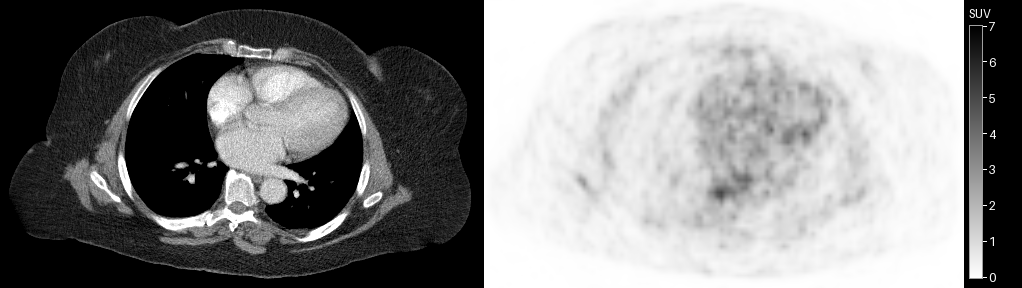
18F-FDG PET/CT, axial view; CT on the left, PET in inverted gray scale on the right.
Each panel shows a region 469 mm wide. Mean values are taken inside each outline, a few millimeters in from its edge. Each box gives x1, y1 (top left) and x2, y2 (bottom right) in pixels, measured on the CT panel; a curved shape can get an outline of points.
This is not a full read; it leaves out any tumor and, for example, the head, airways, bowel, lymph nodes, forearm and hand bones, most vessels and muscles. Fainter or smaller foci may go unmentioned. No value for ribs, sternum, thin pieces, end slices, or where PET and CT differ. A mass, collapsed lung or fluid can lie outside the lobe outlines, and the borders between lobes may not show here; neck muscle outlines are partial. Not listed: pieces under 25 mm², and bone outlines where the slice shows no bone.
Thoracic level.
| Structure | Location | Uptake |
|---|---|---|
| left lower lobe | x1=265 y1=164 x2=360 y2=228 | SUVmean 0.9 |
| right lower lobe | x1=125 y1=135 x2=227 y2=217 | SUVmean 0.8 |
| right middle lobe | x1=127 y1=55 x2=241 y2=140 | SUVmean 0.7 |
| left upper lobe | x1=298 y1=115 x2=361 y2=166 | SUVmean 0.8 |
| myocardium | outline 308,86 337,90 346,106 346,122 334,142 320,153 301,159 290,156 287,149 309,146 327,133 336,119 333,100 326,94 311,94 280,114 268,111 264,106 293,90 | SUVmean 2.2 |
| left atrium | x1=218 y1=129 x2=283 y2=169 | SUVmean 2.2 |
| right atrium | x1=205 y1=76 x2=248 y2=129 | SUVmean 2.1 |
| left ventricle | x1=259 y1=94 x2=335 y2=148 | SUVmean 2.3 |
| right ventricle | x1=236 y1=64 x2=320 y2=105 | SUVmean 2.0 |
| aorta | x1=259 y1=178 x2=286 y2=203 | SUVmean 1.8 |
| left deep back muscles | x1=238 y1=224 x2=272 y2=243 | SUVmean 1.2 |
| right deep back muscles | x1=198 y1=221 x2=227 y2=237 | SUVmean 1.1 |
| left scapula | x1=364 y1=193 x2=381 y2=206 | - |
| right scapula | x1=91 y1=172 x2=118 y2=200 | - |
| sternum | x1=238 y1=46 x2=271 y2=57 | - |
| vertebrae (parts of two levels) | x1=225 y1=172 x2=253 y2=205 and x1=207 y1=207 x2=260 y2=225 and x1=230 y1=223 x2=237 y2=230 | SUVmean 3.4 |
| right ribs | x1=127 y1=70 x2=158 y2=119 and x1=119 y1=155 x2=132 y2=197 and x1=157 y1=212 x2=210 y2=228 | - |
| left ribs | x1=351 y1=97 x2=364 y2=134 and x1=358 y1=164 x2=367 y2=194 and outline 341,215 344,217 340,223 323,236 310,240 296,239 296,237 306,237 310,232 | - |